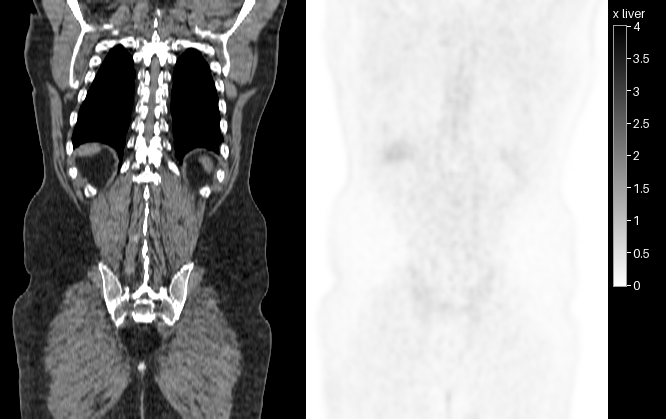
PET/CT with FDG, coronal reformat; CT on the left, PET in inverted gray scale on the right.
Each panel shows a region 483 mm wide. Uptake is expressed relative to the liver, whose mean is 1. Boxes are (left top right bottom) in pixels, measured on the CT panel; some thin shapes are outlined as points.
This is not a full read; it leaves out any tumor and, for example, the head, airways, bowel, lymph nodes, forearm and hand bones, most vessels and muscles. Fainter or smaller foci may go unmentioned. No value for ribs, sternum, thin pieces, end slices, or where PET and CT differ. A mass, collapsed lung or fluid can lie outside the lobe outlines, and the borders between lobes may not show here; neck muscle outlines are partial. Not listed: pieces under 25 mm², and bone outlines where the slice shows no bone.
The plane lies in the back part of the trunk.
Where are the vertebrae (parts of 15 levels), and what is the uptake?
At (154 19 156 27) and (152 31 158 43) and (137 38 173 55) and (144 53 150 65) and (159 53 165 65) and (146 72 148 83) and (159 75 162 87) and (142 88 149 102) and (156 91 161 102) and (140 106 147 118) and (154 106 159 118) and (139 122 143 133) and (154 122 158 133) and (135 138 161 162) and (155 159 159 168) and (132 163 139 168) and (137 166 155 180) and (132 175 136 180) and (156 175 160 183) and (143 184 148 199) and (145 203 147 215) and (143 219 146 234) and (143 241 147 255) and (144 256 148 268); about 0.4 x liver.
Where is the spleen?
At (197 153 213 174).
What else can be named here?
Left paraspinal muscles: (149 169 198 287) and (159 13 179 40); about 0.3 x liver
Lower lobe of the right lung: (72 47 135 158); about 0.2 x liver
Left gluteus maximus: (157 288 237 418); about 0.2 x liver
Left scapula: outline 246,0 253,0 253,5 249,12 246,13 243,21 240,21 235,30 229,34 226,41 229,68 227,74 224,74 223,69 226,65 226,59 222,41 212,40 207,33 206,37 202,37 199,31 210,31 211,34 225,34 237,21; about 0.3 x liver
Right ribs: (113 31 116 33) and (122 38 135 46) and (96 41 114 52) and (134 50 141 62) and (90 56 98 65) and (138 69 143 80) and (85 72 93 83) and (137 81 142 93) and (78 91 85 102) and (136 103 140 112) and (70 113 76 124) and (132 119 137 130) and (67 141 71 152) and (128 141 134 146) and (121 163 128 171) and (69 169 75 177) and (85 184 94 196)
Lower lobe of the left lung: (170 50 223 158); about 0.2 x liver
Right paraspinal muscles: (93 172 142 287) and (132 9 152 40); about 0.3 x liver
Right scapula: outline 67,0 77,0 82,21 89,25 90,28 95,28 95,30 86,30 82,34 82,40 74,59 72,77 77,81 77,87 71,87 69,78 72,56 80,37 81,28 80,22 75,18 and (100 25 109 30); about 0.3 x liver
Upper lobe of the right lung: (116 44 121 46)
Left ribs: (175 41 188 49) and (194 44 213 55) and (167 53 175 65) and (211 63 220 74) and (165 72 169 80) and (216 81 223 93) and (163 84 167 96) and (219 100 225 112) and (162 100 166 115) and (161 119 167 130) and (221 122 226 133) and (163 141 169 146) and (222 144 227 158) and (168 163 177 171) and (218 169 223 180) and (202 188 209 196)
Right iliac bone: (99 263 120 309); about 0.5 x liver
Right gluteus maximus: (48 281 127 418); about 0.2 x liver
Liver: (76 144 101 155)
Left iliac bone: (170 263 192 318); about 0.4 x liver
Sacrum and coccyx: (111 272 175 324) and (139 366 144 371); about 0.4 x liver
Right gluteus medius: (89 266 99 287)
Left gluteus medius: (190 269 204 287)